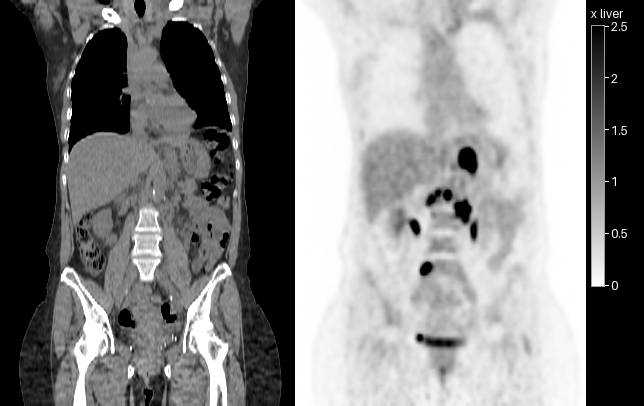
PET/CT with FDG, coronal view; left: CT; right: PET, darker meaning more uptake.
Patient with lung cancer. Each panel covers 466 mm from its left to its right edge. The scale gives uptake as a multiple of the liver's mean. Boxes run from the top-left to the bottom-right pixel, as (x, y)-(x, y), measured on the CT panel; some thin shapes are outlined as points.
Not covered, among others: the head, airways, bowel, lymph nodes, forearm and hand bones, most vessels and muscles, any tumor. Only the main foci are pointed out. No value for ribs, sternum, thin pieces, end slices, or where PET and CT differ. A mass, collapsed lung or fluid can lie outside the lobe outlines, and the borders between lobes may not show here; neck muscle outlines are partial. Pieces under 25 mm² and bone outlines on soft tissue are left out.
The plane lies in the middle of the trunk.
The left adrenal gland is at (171, 184)-(176, 193). Right kidney (92, 209)-(112, 236): mean uptake 1.3 times the liver's. The liver is at (68, 134)-(187, 224), mean uptake on this slice 1.0 times the whole liver's mean. The left lower lobe is at (197, 106)-(231, 130), mean uptake 0.2 times the liver's. Right lower lobe, (69, 112)-(129, 149), mean uptake 0.3 times the liver's. The right middle lobe is at (72, 84)-(129, 118), mean uptake 0.3 times the liver's. The left upper lobe is at (161, 22)-(225, 121), mean uptake 0.2 times the liver's. Right upper lobe (72, 28)-(126, 93): mean uptake 0.2 times the liver's. The pancreas is at (180, 178)-(196, 196), mean uptake 0.7 times the liver's. Stomach (180, 137)-(209, 177): mean uptake 0.8 times the liver's; within 1 cm of its outline or inside it: peak above 2.5 times the liver's mean, the top of the scale. The left thyroid lobe is at (144, 3)-(151, 21). Right thyroid lobe: (125, 0)-(138, 21). Myocardium at outline (167, 97) (181, 97) (193, 109) (195, 121) (190, 130) (183, 130) (182, 133) (171, 133) (170, 130) (162, 130) (160, 122) (162, 125) (166, 125) (167, 128) (184, 128) (190, 121) (187, 109) (180, 102) (172, 102). The left atrium is at (152, 106)-(162, 121). Right atrium, (130, 103)-(149, 130), mean uptake 0.8 times the liver's. Left ventricle (158, 100)-(189, 127): mean uptake 0.8 times the liver's. Aorta (136, 47)-(157, 74) and (153, 166)-(165, 196) and (143, 78)-(156, 99): mean uptake 0.8 times the liver's. The left iliac vein is at outline (156, 269) (165, 272) (168, 280) (177, 290) (181, 300) (181, 311) (177, 311) (169, 290) (155, 277). The right iliac vein is at outline (129, 265) (133, 265) (136, 274) (132, 283) (124, 290) (120, 305) (116, 305) (123, 281) (128, 274). Inferior vena cava at (132, 125)-(148, 146) and (130, 166)-(141, 186). Portal and splenic vein: (177, 181)-(181, 186). The pulmonary artery is at (150, 66)-(168, 86), mean uptake 0.8 times the liver's. The left gluteus medius is at (220, 278)-(239, 336), mean uptake 0.3 times the liver's. Right gluteus medius, (52, 284)-(71, 346), mean uptake 0.4 times the liver's. Left gluteus minimus, (209, 290)-(225, 336), mean uptake 0.4 times the liver's. The right gluteus minimus is at (69, 290)-(83, 336), mean uptake 0.4 times the liver's. The left iliopsoas is at (163, 225)-(210, 305), mean uptake 0.3 times the liver's. Right iliopsoas, outline (128, 215) (132, 219) (132, 227) (127, 268) (118, 293) (108, 311) (105, 311) (88, 293) (82, 281) (92, 281) (98, 287) (105, 286) (106, 265) (112, 247) (117, 243), mean uptake 0.4 times the liver's. Left ilium and acetabulum, outline (223, 262) (228, 265) (230, 274) (224, 277) (223, 280) (219, 280) (213, 287) (209, 300) (209, 321) (212, 327) (209, 330) (199, 327) (190, 337) (185, 352) (183, 352) (183, 337) (187, 324) (188, 309) (198, 299) (202, 290) (205, 289) (218, 265) (222, 265), mean uptake 0.6 times the liver's. The left inferior pubic (ischiopubic) ramus is at (163, 365)-(170, 377). Right ilium and acetabulum, outline (64, 269) (72, 269) (75, 272) (82, 286) (88, 290) (90, 296) (105, 312) (112, 334) (113, 352) (111, 352) (110, 344) (106, 343) (103, 336) (100, 336) (99, 333) (87, 333) (84, 330) (86, 315) (84, 314) (80, 297) (74, 287) (61, 280), mean uptake 0.7 times the liver's. Right inferior pubic (ischiopubic) ramus at (128, 365)-(133, 377). Left clavicle at (169, 0)-(182, 8). Right clavicle at (103, 9)-(119, 24). Left femur, (189, 328)-(227, 405), mean uptake 0.4 times the liver's. Right femur (73, 331)-(107, 405): mean uptake 0.6 times the liver's. The vertebrae (parts of three levels) are at (136, 209)-(160, 230) and (133, 234)-(160, 255) and (133, 259)-(159, 280), mean uptake 1.0 times the liver's. Right ribs at (104, 25)-(111, 27) and (86, 34)-(91, 43) and (75, 56)-(80, 61) and (70, 72)-(74, 77) and (67, 87)-(70, 96) and (67, 109)-(71, 118) and (65, 131)-(68, 140) and (65, 153)-(67, 161) and (63, 175)-(65, 183). Left ribs: (172, 16)-(184, 21) and (194, 22)-(201, 30) and (208, 41)-(214, 49) and (216, 59)-(220, 65) and (222, 75)-(225, 83) and (226, 94)-(229, 102) and (230, 116)-(234, 124) and (233, 141)-(236, 149) and (236, 159)-(239, 168).
A focus of increased uptake lies in the lower chest or upper abdomen, left of the midline, at (163, 150)-(178, 174); peak above 2.5 times the liver's mean, the top of the scale. There is a focus of increased uptake at the edge of the right iliac vein (peak above 2.5 times the liver's mean, the top of the scale), at (125, 262)-(137, 274).
There is increased uptake outside the named organs at (148, 191)-(157, 199) (peak above 2.5 times the liver's mean, the top of the scale). Uptake is also increased at (160, 200)-(175, 221), (131, 340)-(159, 346), (132, 191)-(146, 205), (115, 219)-(124, 233) and (176, 222)-(181, 239) (highest among them: peak above 2.5 times the liver's mean, the top of the scale).